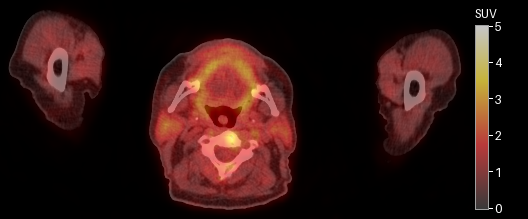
FDG PET/CT, transverse slice; fused image.
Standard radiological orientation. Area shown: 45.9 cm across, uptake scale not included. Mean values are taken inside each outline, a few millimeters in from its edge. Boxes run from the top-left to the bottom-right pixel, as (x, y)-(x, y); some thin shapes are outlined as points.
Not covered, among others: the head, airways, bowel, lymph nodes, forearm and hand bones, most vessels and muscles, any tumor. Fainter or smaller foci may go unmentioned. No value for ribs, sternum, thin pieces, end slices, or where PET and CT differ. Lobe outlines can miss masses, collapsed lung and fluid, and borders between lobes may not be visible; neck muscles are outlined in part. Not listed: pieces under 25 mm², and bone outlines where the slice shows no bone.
Level of the upper cervical spine.
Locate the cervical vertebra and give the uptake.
Outline (226, 131) (239, 138) (240, 144) (234, 147) (213, 145) (212, 153) (221, 163) (229, 163) (243, 149) (246, 151) (250, 140) (257, 145) (251, 149) (251, 156) (221, 179) (218, 168) (203, 153) (200, 138) (203, 135) (215, 137); SUVmean 2.7.
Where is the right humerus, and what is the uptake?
At (47, 47)-(67, 91); SUVmean 0.6.
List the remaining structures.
Left humerus: (404, 70)-(424, 110); SUVmean 0.5